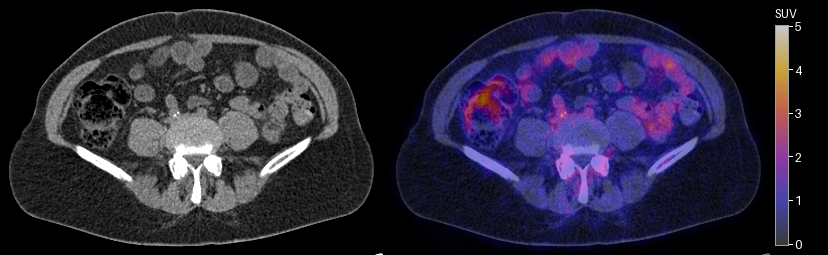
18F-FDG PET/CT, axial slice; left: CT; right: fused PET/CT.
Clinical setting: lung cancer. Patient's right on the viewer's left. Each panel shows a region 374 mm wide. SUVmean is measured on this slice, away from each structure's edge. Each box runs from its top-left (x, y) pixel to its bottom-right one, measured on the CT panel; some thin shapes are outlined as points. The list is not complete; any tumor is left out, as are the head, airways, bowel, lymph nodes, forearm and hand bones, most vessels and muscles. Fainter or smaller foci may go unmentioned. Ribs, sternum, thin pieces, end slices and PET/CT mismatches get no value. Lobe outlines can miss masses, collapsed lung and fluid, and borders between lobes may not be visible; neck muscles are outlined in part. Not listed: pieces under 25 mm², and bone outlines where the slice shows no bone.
Lower abdomen, at the iliac crests.
[{"structure": "left common iliac artery", "location": "(198, 108) to (208, 116)"}, {"structure": "right common iliac artery", "location": "(169, 108) to (179, 116)"}, {"structure": "left common iliac vein", "location": "(180, 114) to (191, 117)"}, {"structure": "right common iliac vein", "location": "(166, 117) to (175, 124)"}, {"structure": "left paraspinal muscles", "location": "(204, 175) to (259, 210)", "uptake": "mean SUV 0.8"}, {"structure": "right paraspinal muscles", "location": "(132, 175) to (191, 211)", "uptake": "mean SUV 0.8"}, {"structure": "left psoas muscle", "location": "(221, 111) to (255, 147)", "uptake": "mean SUV 0.8"}, {"structure": "right psoas muscle", "location": "(129, 118) to (165, 156)", "uptake": "mean SUV 0.9"}, {"structure": "left iliac bone", "location": "outline (309, 137) (311, 139) (308, 145) (300, 153) (271, 173) (260, 176) (270, 160)", "uptake": "mean SUV 1.2"}, {"structure": "right iliac bone", "location": "outline (75, 145) (122, 169) (131, 180) (120, 179) (93, 164) (91, 160) (79, 156) (73, 148)"}, {"structure": "vertebrae (parts of two levels)", "location": "(169, 143) to (222, 177) and (206, 165) to (214, 171) and (190, 165) to (202, 202) and (180, 166) to (185, 174)", "uptake": "mean SUV 1.7"}]